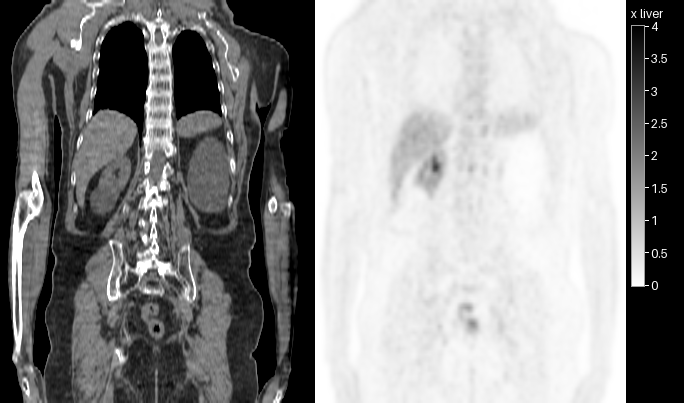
18F-FDG PET/CT, coronal view; CT on the left, PET in inverted gray scale on the right.
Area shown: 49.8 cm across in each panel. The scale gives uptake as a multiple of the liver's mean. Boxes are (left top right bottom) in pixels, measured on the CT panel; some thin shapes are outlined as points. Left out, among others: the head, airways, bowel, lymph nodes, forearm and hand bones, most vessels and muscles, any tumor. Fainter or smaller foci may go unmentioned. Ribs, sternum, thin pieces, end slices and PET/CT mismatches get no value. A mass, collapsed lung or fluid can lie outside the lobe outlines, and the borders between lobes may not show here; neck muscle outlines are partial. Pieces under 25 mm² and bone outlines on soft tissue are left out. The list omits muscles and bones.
The plane lies in the back part of the trunk.
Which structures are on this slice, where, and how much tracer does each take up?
| Structure | Location | Uptake |
|---|---|---|
| right kidney | (91 156 130 208) | mean uptake 0.9 times the liver's |
| liver | (75 109 137 205) | mean uptake on this slice 1.0 times the whole liver's mean |
| left lower lobe | (173 31 221 118) | mean uptake 0.2 times the liver's |
| right lower lobe | (94 31 147 136) | mean uptake 0.3 times the liver's |
| right upper lobe | (99 22 137 77) | mean uptake 0.3 times the liver's |
| spleen | (177 112 221 136) | mean uptake 0.7 times the liver's |
Increased uptake in or close to the right kidney lies at (117 156 124 171); peak uptake 3.0 times the liver's mean.